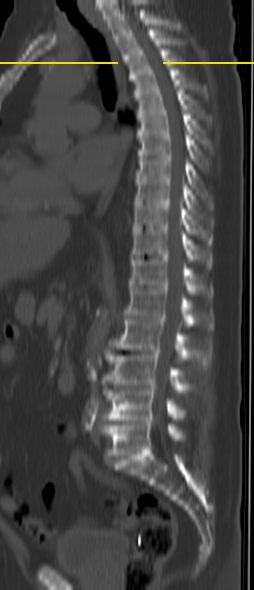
The yellow line on this side view shows where the following axial slice lies.
Level: T3.
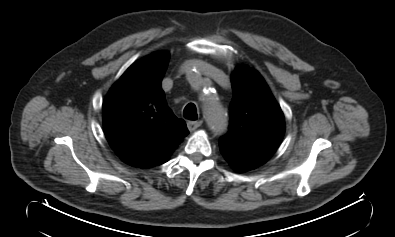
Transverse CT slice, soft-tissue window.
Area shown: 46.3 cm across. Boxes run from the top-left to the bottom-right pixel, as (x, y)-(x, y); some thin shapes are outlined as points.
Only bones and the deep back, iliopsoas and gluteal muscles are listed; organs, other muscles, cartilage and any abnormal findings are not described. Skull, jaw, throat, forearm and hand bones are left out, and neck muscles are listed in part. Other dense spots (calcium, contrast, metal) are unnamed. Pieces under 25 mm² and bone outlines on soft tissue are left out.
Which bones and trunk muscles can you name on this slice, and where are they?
| Structure | Location |
|---|---|
| T3 vertebra | (185, 132)-(210, 155) and outline (208, 161) (212, 162) (212, 166) (203, 170) (197, 176) (191, 192) (188, 194) (186, 192) (190, 183) (190, 171) (182, 163) (198, 166) |
| part of T4 | (167, 165)-(181, 177) and (180, 158)-(189, 164) |
| left 2nd rib | (280, 99)-(291, 119) |
| left 3rd rib | (277, 136)-(289, 157) |
| left 4th rib | (220, 168)-(250, 180) |
| right 2nd rib | (116, 54)-(138, 78) |
| right 3rd rib | (93, 94)-(101, 109) |
| right 4th rib | (92, 123)-(103, 144) and (164, 154)-(181, 171) |
| sternum | (187, 39)-(224, 54) |
| left scapula | outline (318, 138) (327, 139) (330, 145) (322, 149) (316, 157) (315, 166) (308, 179) (308, 192) (303, 195) (297, 192) (300, 176) (296, 173) (258, 184) (261, 180) (299, 165) (307, 158) |
| right scapula | outline (66, 136) (72, 141) (75, 156) (87, 168) (116, 176) (127, 184) (115, 179) (101, 178) (95, 189) (89, 191) (87, 187) (90, 179) (86, 171) (75, 160) (67, 145) (55, 141) (56, 138) |
| left deep back muscles | (197, 172)-(225, 195) |
| right deep back muscles | (157, 171)-(188, 194) |